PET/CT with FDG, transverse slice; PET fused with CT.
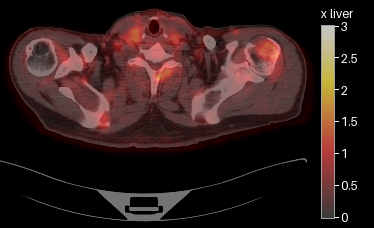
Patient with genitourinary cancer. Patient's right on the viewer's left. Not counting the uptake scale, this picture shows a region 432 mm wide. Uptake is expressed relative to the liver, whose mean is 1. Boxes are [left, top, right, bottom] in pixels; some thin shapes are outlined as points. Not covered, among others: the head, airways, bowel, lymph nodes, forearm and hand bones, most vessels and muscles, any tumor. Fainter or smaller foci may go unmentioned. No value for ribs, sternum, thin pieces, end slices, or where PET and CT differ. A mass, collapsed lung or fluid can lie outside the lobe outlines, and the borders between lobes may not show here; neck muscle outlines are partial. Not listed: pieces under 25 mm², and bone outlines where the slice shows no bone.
The slice passes through the lower neck.
| Structure | Location | Uptake |
|---|---|---|
| left deep back muscles (part) | [160, 73, 178, 101] | mean uptake 0.4 times the liver's |
| right deep back muscles (part) | [129, 71, 147, 102] | mean uptake 0.4 times the liver's |
| left clavicle | [204, 35, 214, 50] | - |
| right clavicle | [81, 44, 96, 61] | mean uptake 0.3 times the liver's |
| left humerus | [244, 38, 280, 76] | mean uptake 0.8 times the liver's |
| right humerus | [26, 38, 58, 76] | mean uptake 0.2 times the liver's |
| left scapula | outline 235,41 237,45 231,58 237,63 246,61 256,74 263,77 263,80 247,81 240,90 227,97 217,111 218,121 210,123 200,112 193,114 192,102 201,89 225,78 222,67 229,51 227,46 | mean uptake 0.6 times the liver's |
| right scapula | [59, 81, 109, 126] and [53, 47, 83, 78] | mean uptake 0.4 times the liver's |
| cervical vertebrae (parts of two levels) | [140, 46, 171, 61] and outline 131,58 145,61 153,71 159,71 169,61 180,62 182,65 165,66 158,80 156,91 152,92 146,68 128,64 127,61 | mean uptake 0.8 times the liver's |
There is a focus of increased uptake in the lower neck, right of the midline, in front of the spine (peak uptake 1.4 times the liver's mean), at [133, 29, 137, 39].